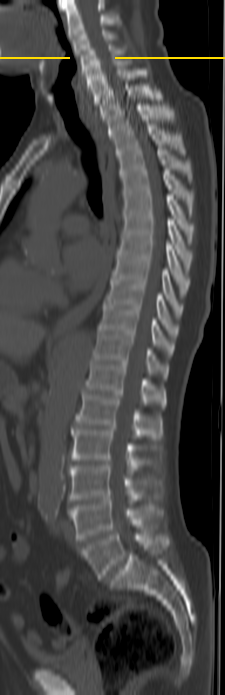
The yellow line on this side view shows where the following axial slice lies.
Level: C4.
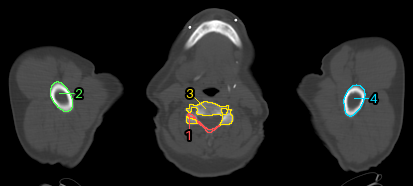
Transverse CT slice, bone window.
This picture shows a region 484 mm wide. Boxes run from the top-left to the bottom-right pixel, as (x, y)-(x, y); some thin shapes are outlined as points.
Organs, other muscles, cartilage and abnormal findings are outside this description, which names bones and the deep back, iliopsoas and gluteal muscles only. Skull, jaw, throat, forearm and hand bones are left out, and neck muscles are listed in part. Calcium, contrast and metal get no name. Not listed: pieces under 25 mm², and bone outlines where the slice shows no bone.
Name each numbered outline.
1: C5 vertebra
2: right humerus
3: C4 vertebra
4: left humerus